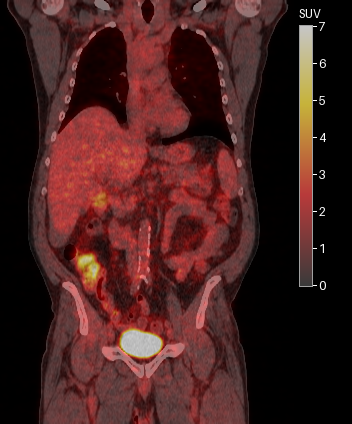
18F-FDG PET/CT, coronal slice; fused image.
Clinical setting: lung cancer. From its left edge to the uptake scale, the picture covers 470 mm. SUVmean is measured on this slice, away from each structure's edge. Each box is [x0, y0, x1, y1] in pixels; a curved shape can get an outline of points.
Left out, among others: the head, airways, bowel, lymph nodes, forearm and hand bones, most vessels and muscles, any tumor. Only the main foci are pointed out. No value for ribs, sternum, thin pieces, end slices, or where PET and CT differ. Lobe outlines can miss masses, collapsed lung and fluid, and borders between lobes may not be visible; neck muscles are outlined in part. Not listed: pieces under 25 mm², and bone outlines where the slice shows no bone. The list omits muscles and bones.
The plane lies in the middle of the trunk.
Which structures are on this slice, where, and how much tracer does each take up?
The urinary bladder is at [121, 332, 162, 357], peak above SUV 7, the top of the scale. Gallbladder at [79, 197, 92, 213]. Liver, [46, 107, 146, 247], SUVmean 2.1. Left lower lobe outline 215,122 224,124 230,137 231,145 211,134 196,134 172,143 163,143 166,139 181,135 187,129 198,128 203,124 214,124: SUVmean 0.1. The right lower lobe is at outline 79,107 85,108 82,108 75,113 66,122 64,127 60,128 59,130 67,111 69,109 78,109 and [117, 118, 123, 123]. Right middle lobe, [69, 84, 126, 121], SUVmean 0.5. Left upper lobe [168, 30, 223, 128]: SUVmean 0.5. Right upper lobe, [74, 28, 126, 87], SUVmean 0.5. Pancreas [161, 165, 198, 187] and [120, 195, 135, 215]: SUVmean 1.7. The spleen is at [217, 148, 236, 198], SUVmean 1.8. The stomach is at [154, 143, 194, 164], SUVmean 1.8. Left thyroid lobe [149, 2, 162, 31]: SUVmean 1.1. The right thyroid lobe is at [133, 4, 148, 29], SUVmean 1.3. The myocardium is at outline 176,101 181,103 190,114 189,123 180,134 167,136 162,134 159,129 175,128 182,121 181,114 174,106, SUVmean 1.1. Left atrium, [144, 94, 172, 127], SUVmean 1.6. The right atrium is at [126, 98, 145, 128], SUVmean 1.5. Left ventricle, [161, 107, 181, 128], SUVmean 1.8. The aorta is at [138, 218, 149, 271] and [138, 47, 162, 70], SUVmean 1.8. Left common iliac artery: [142, 270, 151, 284]. The left iliac artery is at [165, 321, 170, 327]. Right common iliac artery [130, 272, 142, 294]: SUVmean 1.7. Right external iliac artery at [107, 323, 111, 329]. Left external iliac or femoral vein: [167, 328, 173, 339]. The right external iliac or femoral vein is at [107, 328, 114, 340]. The inferior vena cava is at [126, 236, 136, 271] and [128, 124, 145, 142], SUVmean 1.6. The portal and splenic vein is at [164, 178, 172, 183]. Pulmonary artery, [142, 68, 166, 87], SUVmean 1.6.
Further areas of uptake in the abdomen or pelvis: [77, 253, 98, 280]; peak SUV 6.7 in this picture.